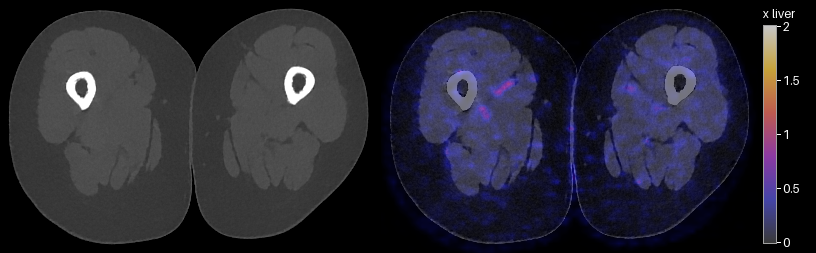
PET/CT with FDG, transverse slice (bone window); CT on the left, PET fused with CT on the right.
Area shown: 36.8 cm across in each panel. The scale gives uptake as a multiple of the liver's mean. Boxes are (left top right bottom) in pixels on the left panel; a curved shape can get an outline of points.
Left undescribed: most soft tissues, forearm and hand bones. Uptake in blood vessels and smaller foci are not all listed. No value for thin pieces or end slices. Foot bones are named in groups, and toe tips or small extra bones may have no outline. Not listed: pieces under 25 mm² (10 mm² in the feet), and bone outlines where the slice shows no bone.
Thighs.
The left femur is at (284 64 316 103), mean uptake 0.1 times the liver's. The right femur is at (66 69 96 109), mean uptake 0.1 times the liver's.